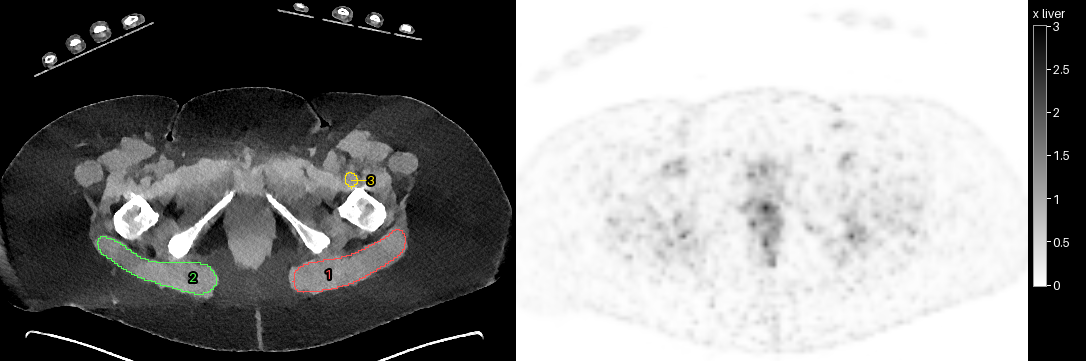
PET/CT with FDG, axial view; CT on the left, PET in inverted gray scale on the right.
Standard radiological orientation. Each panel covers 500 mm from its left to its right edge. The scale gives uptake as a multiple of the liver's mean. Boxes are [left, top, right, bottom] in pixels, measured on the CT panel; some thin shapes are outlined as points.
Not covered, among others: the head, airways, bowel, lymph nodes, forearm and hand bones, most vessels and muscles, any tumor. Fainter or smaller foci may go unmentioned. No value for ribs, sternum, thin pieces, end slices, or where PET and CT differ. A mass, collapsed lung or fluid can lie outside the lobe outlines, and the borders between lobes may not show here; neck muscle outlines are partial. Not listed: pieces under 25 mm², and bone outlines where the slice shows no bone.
Pelvic level.
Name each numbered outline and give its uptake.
1: left gluteus maximus, about 0.2 x liver
2: right gluteus maximus, about 0.2 x liver
3: left iliopsoas muscle
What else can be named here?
Left ischiopubic ramus and ischium: outline 265,194 283,204 304,226 327,238 329,242 320,253 305,245 295,227 276,210; about 0.4 x liver
Right ischiopubic ramus and ischium: outline 226,195 231,195 228,202 201,227 188,251 183,256 173,256 169,251 172,237 194,226; about 0.5 x liver
Left femur: [339, 188, 386, 231]; about 0.4 x liver
Right femur: [113, 194, 158, 239]; about 0.3 x liver